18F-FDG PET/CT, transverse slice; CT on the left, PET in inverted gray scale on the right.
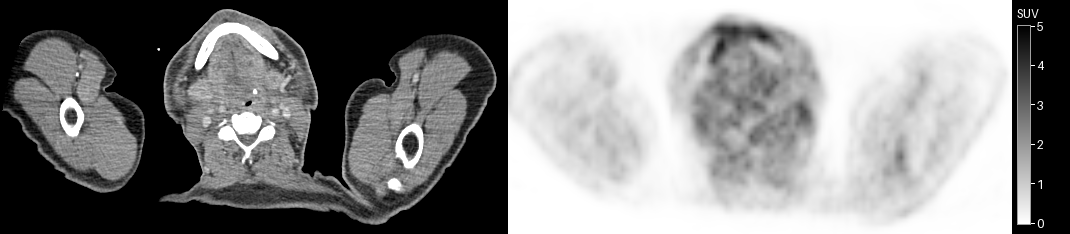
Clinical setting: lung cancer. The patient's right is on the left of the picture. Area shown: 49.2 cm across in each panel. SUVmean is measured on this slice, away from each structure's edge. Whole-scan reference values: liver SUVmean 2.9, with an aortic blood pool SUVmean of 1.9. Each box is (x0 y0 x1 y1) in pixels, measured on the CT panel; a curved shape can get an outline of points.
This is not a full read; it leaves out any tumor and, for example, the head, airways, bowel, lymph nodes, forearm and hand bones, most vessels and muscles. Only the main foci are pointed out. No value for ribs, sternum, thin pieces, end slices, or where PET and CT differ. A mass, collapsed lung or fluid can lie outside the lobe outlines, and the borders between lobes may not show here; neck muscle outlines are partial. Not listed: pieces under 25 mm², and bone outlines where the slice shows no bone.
Level of the middle cervical spine.
[{"structure": "left humerus", "location": "(395 123 422 169)", "uptake": "SUVmean about 0.7"}, {"structure": "right humerus", "location": "(60 97 83 137)", "uptake": "SUVmean about 1.1"}, {"structure": "left scapula", "location": "(388 179 401 191)"}, {"structure": "cervical vertebrae (parts of two levels)", "location": "(232 112 260 131) and outline 224,126 230,127 237,140 246,147 251,146 258,139 264,127 273,127 273,136 261,139 252,146 248,156 243,160 246,150 233,137 231,139 221,137 220,130", "uptake": "SUVmean about 1.7"}]
A focus of increased uptake lies at the level of the middle of the neck, over 4 cm in front of the spine, near the midline, at (249 31 259 38); peak SUV 4.5 in this picture. Focal uptake at the level of the middle of the neck, over 4 cm in front of the spine, right of the midline, at (209 40 215 52): peak SUV 4.4 in this picture. There is a focus of increased uptake at the level of the middle of the neck, over 4 cm in front of the spine (peak SUV 4.1 in this picture), at (222 28 229 34).